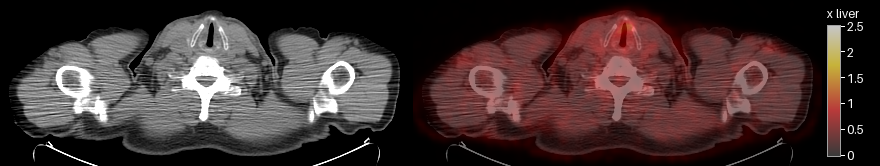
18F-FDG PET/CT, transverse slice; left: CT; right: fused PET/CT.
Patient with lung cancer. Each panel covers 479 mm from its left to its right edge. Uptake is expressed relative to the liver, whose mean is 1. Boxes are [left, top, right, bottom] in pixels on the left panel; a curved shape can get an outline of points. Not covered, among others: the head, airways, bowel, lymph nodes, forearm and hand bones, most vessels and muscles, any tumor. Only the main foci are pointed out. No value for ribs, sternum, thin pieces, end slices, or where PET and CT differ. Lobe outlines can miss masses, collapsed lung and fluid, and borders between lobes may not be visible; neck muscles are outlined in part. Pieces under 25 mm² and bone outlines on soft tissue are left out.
Lower neck.
Left deep back muscles (part) [212, 95, 234, 120]: mean uptake 0.4 times the liver's. Right deep back muscles (part), [172, 91, 198, 117], mean uptake 0.4 times the liver's. Left clavicle: [310, 112, 313, 118]. Right clavicle at [99, 101, 105, 119]. Left humerus, [323, 61, 354, 94], mean uptake 0.3 times the liver's. The right humerus is at [55, 65, 91, 99], mean uptake 0.4 times the liver's. The left scapula is at [314, 89, 335, 113], mean uptake 0.3 times the liver's. The right scapula is at [75, 90, 99, 113]. Vertebrae (parts of two levels), outline 199,59 211,60 238,77 228,85 227,90 217,90 212,94 205,119 200,118 202,101 199,93 184,86 179,78 169,75 190,69 and [229, 86, 240, 95], mean uptake 0.4 times the liver's.